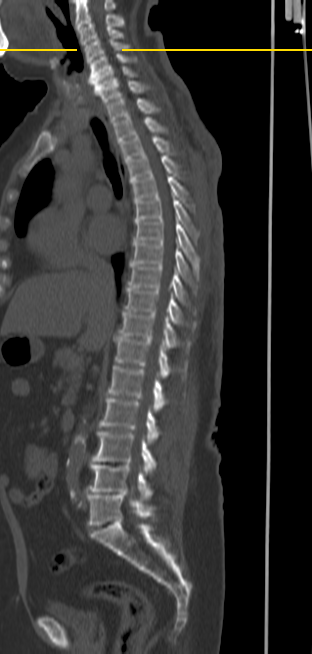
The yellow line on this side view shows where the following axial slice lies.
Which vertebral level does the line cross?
The slice is at C4.
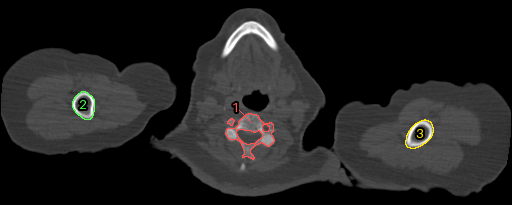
Axial CT, bone window.
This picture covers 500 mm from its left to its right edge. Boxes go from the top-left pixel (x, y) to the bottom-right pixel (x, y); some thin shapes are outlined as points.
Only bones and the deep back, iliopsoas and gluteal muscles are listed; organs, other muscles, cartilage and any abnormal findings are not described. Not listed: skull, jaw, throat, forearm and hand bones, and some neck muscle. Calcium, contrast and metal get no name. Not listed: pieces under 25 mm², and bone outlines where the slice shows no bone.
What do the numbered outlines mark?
1: C4 vertebra
2: right humerus
3: left humerus